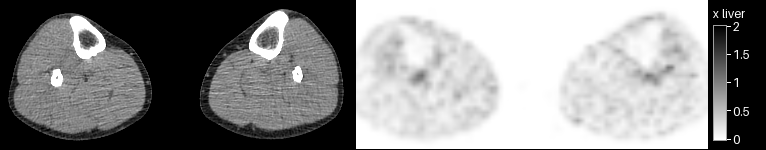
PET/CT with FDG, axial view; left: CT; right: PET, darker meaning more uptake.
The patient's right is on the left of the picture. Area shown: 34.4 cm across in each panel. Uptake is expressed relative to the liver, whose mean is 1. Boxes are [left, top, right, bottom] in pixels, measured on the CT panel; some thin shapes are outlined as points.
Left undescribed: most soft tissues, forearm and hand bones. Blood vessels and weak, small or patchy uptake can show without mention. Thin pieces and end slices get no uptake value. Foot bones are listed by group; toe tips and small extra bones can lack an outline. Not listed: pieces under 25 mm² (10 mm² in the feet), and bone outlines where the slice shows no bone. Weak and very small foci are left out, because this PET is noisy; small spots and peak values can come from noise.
The slice passes through the lower legs.
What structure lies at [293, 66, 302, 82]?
Left fibula.
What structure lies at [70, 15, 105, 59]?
Right tibia, about 0.3 x liver.
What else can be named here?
Right fibula: [51, 69, 62, 86]
Left tibia: [249, 11, 287, 59]; about 0.2 x liver